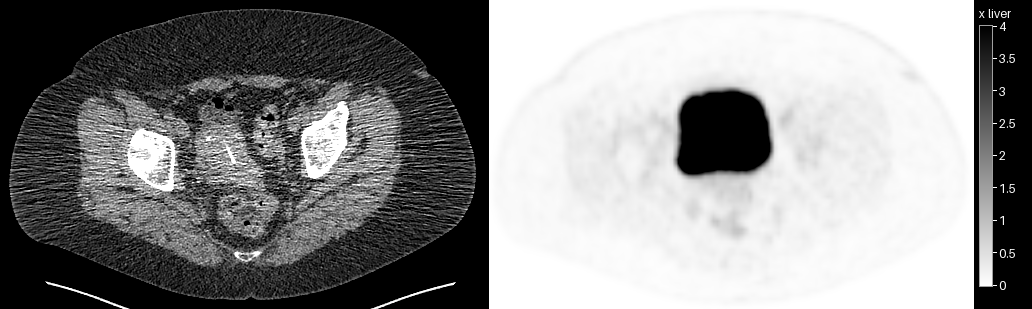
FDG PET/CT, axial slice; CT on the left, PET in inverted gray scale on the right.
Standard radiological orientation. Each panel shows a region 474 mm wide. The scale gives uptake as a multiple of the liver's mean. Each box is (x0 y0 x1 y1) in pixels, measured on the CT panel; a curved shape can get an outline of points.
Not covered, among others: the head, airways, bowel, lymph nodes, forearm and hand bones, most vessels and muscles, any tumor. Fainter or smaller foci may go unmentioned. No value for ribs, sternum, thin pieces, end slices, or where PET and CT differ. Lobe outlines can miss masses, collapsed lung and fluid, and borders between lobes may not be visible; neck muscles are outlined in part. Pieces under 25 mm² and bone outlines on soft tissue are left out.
Pelvis.
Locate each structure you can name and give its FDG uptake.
On this slice:
Left external iliac or femoral artery: (298 102 306 113)
Right external iliac or femoral artery: (164 111 174 120)
Left external iliac vein: (287 108 300 132)
Right external iliac or femoral vein: (173 117 189 138)
Left gluteus maximus: outline 387,168 392,173 388,193 359,223 297,260 276,261 272,257 286,231 316,205; mean uptake 0.2 times the liver's
Right gluteus maximus: outline 86,173 102,187 180,214 217,248 220,254 217,263 203,264 181,257 90,212 82,198; mean uptake 0.2 times the liver's
Left gluteus medius: (335 99 395 183); mean uptake 0.3 times the liver's
Right gluteus medius: (78 113 118 184); mean uptake 0.3 times the liver's
Left gluteus minimus: (338 102 365 169); mean uptake 0.3 times the liver's
Right gluteus minimus: outline 112,137 117,139 126,163 141,183 132,180 122,172 110,147
Left iliopsoas: (303 85 348 121); mean uptake 0.3 times the liver's
Right iliopsoas: (126 99 172 133); mean uptake 0.3 times the liver's
Left ilium and acetabulum: (301 103 348 177); mean uptake 0.4 times the liver's
Right ilium and acetabulum: (128 128 174 191); mean uptake 0.3 times the liver's
Coccyx or lowest sacrum: (235 251 259 260)
There is increased uptake at (187 89 282 175) (peak above 4 times the liver's mean, the top of the scale).